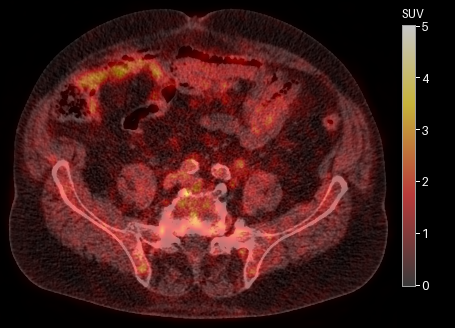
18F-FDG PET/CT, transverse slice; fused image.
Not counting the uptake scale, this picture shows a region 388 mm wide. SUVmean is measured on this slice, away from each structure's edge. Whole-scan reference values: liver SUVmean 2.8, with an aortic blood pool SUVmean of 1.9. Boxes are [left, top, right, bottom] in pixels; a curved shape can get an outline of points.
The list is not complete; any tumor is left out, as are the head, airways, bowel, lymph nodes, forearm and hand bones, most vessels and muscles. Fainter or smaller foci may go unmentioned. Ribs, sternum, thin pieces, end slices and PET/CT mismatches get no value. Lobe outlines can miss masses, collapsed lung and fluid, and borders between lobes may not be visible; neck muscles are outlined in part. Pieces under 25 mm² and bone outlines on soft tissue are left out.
Pelvis.
Outlined structures:
- Left common iliac artery: [212, 164, 231, 180]
- Right common iliac artery: [180, 160, 199, 174]
- Left common iliac vein: [181, 173, 203, 185]
- Right common iliac vein: [163, 172, 182, 188]
- Left paraspinal muscles: [204, 260, 239, 296]; mean SUV 0.7
- Right paraspinal muscles: [153, 255, 189, 294]; mean SUV 0.6
- Left gluteus medius: outline 343,201 348,203 348,220 336,243 274,273 264,269 264,261 272,250 325,221; mean SUV 0.8
- Right gluteus medius: outline 47,195 117,244 128,258 128,268 119,269 79,253 53,236 44,220 43,201; mean SUV 0.9
- Left psoas muscle: [243, 173, 280, 211]; mean SUV 1.2
- Left iliacus muscle: outline 321,181 326,183 325,192 309,216 272,231 264,228 266,221 308,200; mean SUV 1.1
- Right psoas muscle: [119, 166, 154, 205]; mean SUV 1.3
- Right iliacus muscle: outline 76,178 80,178 93,195 117,207 125,215 125,222 120,225 110,222 87,205 76,188; mean SUV 1.0
- Left iliac bone: outline 337,173 345,180 346,189 336,208 312,225 275,243 263,257 257,276 246,288 243,270 249,247 260,232 277,234 309,217 320,205 333,175; mean SUV 1.4
- Right iliac bone: outline 61,158 68,161 78,197 96,217 116,229 123,229 129,223 151,269 148,286 136,279 132,261 121,244 105,229 64,202 52,174 53,166; mean SUV 1.7
- Sacrum: [132, 220, 259, 251]; mean SUV 1.5
- Vertebra: [164, 184, 226, 226] and [210, 244, 225, 254] and [166, 246, 175, 253]; mean SUV 1.8